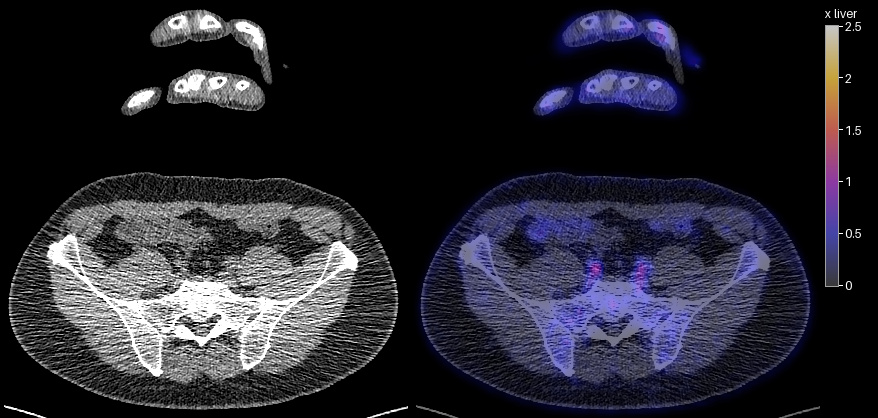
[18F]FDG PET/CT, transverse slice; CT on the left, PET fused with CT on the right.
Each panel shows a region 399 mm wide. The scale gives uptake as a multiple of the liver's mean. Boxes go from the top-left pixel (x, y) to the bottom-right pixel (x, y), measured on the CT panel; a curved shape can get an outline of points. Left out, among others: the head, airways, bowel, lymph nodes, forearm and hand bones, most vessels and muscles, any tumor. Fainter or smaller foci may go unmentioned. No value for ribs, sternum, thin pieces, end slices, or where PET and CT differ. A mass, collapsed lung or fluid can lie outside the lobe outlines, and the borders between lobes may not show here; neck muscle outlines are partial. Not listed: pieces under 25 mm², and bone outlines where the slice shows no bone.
The slice passes through the pelvis.
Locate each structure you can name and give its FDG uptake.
[{"structure": "left iliac artery", "location": "(226, 257) to (238, 267)"}, {"structure": "right iliac artery", "location": "(174, 258) to (185, 268)"}, {"structure": "left iliac vein", "location": "(220, 268) to (236, 285)"}, {"structure": "right iliac vein", "location": "(171, 272) to (181, 285)"}, {"structure": "left deep back muscles", "location": "(205, 339) to (236, 376)", "uptake": "mean uptake 0.1 times the liver's"}, {"structure": "right deep back muscles", "location": "(165, 343) to (196, 379)", "uptake": "mean uptake 0.1 times the liver's"}, {"structure": "left gluteus maximus", "location": "(269, 340) to (316, 365)", "uptake": "mean uptake 0.2 times the liver's"}, {"structure": "right gluteus maximus", "location": "(88, 339) to (134, 371)", "uptake": "mean uptake 0.1 times the liver's"}, {"structure": "left gluteus medius", "location": "(277, 271) to (351, 342)", "uptake": "mean uptake 0.1 times the liver's"}, {"structure": "right gluteus medius", "location": "(49, 268) to (127, 342)", "uptake": "mean uptake 0.2 times the liver's"}, {"structure": "left iliopsoas", "location": "(235, 246) to (328, 296)", "uptake": "mean uptake 0.1 times the liver's"}, {"structure": "right iliopsoas", "location": "(80, 248) to (168, 296)", "uptake": "mean uptake 0.1 times the liver's"}, {"structure": "left ilium", "location": "outline (334, 242) (341, 242) (355, 255) (356, 267) (340, 271) (286, 310) (271, 331) (270, 347) (261, 361) (243, 368) (240, 335) (246, 323) (262, 311) (266, 298) (287, 300) (313, 285) (325, 270) (329, 249)", "uptake": "mean uptake 0.4 times the liver's"}, {"structure": "right ilium", "location": "outline (69, 234) (76, 238) (82, 267) (88, 276) (115, 298) (136, 300) (139, 313) (161, 335) (162, 371) (158, 376) (140, 362) (120, 315) (68, 268) (51, 261) (49, 246)", "uptake": "mean uptake 0.3 times the liver's"}, {"structure": "sacrum", "location": "(139, 280) to (264, 345)", "uptake": "mean uptake 0.4 times the liver's"}]